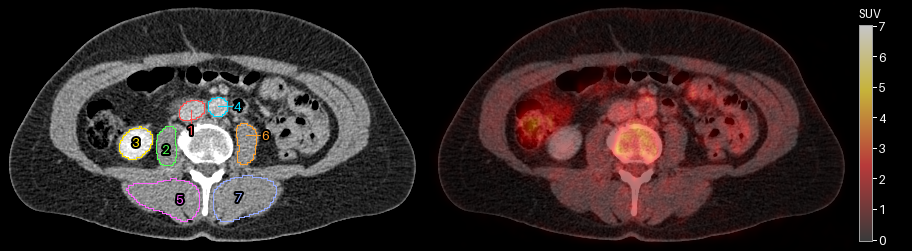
18F-FDG PET/CT, axial slice; CT on the left, PET fused with CT on the right.
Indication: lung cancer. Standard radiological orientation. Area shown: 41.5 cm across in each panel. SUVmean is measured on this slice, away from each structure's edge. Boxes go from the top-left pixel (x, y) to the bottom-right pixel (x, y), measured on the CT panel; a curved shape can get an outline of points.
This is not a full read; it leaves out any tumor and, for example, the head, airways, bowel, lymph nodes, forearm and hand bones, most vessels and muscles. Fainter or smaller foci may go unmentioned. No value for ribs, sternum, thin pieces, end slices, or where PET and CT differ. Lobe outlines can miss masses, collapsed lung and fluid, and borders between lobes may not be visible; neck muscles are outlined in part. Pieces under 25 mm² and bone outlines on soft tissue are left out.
Abdominal level.
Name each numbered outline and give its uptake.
1: IVC, mean SUV 2.0
2: right psoas muscle, mean SUV 1.2
3: right kidney
4: aorta, mean SUV 2.1
5: right paraspinal muscles, mean SUV 0.8
6: left psoas muscle, mean SUV 1.1
7: left paraspinal muscles, mean SUV 0.9
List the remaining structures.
Vertebra: (177, 125) to (232, 162) and outline (191, 171) (198, 172) (205, 178) (210, 178) (219, 171) (222, 172) (219, 179) (214, 180) (210, 185) (205, 214) (202, 213) (202, 185) (198, 180) (193, 179); mean SUV 3.1